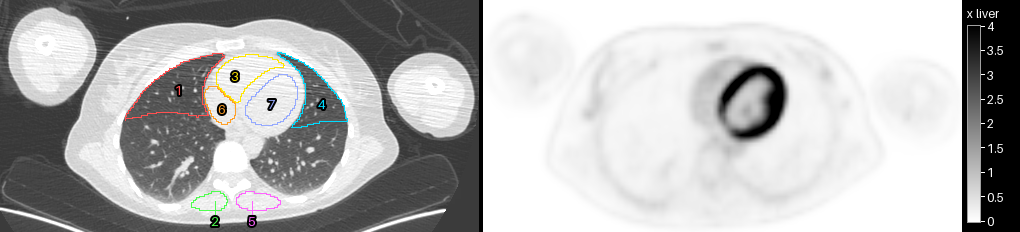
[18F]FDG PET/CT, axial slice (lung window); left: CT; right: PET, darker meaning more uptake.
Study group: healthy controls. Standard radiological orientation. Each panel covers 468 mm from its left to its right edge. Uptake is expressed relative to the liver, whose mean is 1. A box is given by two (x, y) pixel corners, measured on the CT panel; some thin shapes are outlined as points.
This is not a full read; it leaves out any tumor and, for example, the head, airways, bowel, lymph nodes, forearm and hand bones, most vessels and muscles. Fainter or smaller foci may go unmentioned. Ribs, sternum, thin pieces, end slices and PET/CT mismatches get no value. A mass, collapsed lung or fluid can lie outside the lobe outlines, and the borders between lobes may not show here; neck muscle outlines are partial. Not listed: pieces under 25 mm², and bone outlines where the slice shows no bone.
Chest.
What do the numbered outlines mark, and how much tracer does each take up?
1: right middle lobe, mean uptake 0.1 times the liver's
2: right deep back muscles, mean uptake 0.3 times the liver's
3: right ventricle, mean uptake 1.1 times the liver's
4: left upper lobe, mean uptake 0.2 times the liver's
5: left deep back muscles, mean uptake 0.3 times the liver's
6: right atrium, mean uptake 0.8 times the liver's
7: left ventricle, mean uptake 1.7 times the liver's
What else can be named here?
Left lower lobe: (251, 122)-(348, 195); mean uptake 0.2 times the liver's
Right lower lobe: (120, 113)-(224, 203); mean uptake 0.2 times the liver's
Myocardium: outline (284, 66) (294, 69) (303, 82) (303, 105) (297, 118) (286, 128) (275, 133) (262, 133) (251, 123) (277, 125) (295, 108) (298, 86) (293, 77) (278, 73) (268, 79) (247, 100) (244, 115) (239, 102) (245, 89) (258, 77) (270, 69); peak over 4 x liver, where the scale ends
Aorta: (243, 134)-(264, 155); mean uptake 1.1 times the liver's
Left humerus: (425, 77)-(444, 94); mean uptake 0.2 times the liver's
Right humerus: (35, 35)-(54, 55); mean uptake 0.2 times the liver's
Sternum: (217, 40)-(242, 51)
Vertebrae (parts of two levels): (215, 143)-(246, 172) and (215, 179)-(224, 184) and (238, 179)-(247, 185) and (215, 183)-(249, 198)
Right ribs: (147, 60)-(175, 84) and (118, 111)-(124, 124) and (113, 134)-(118, 147) and (118, 156)-(124, 172) and (128, 179)-(141, 196) and (159, 205)-(178, 210)
Left ribs: (285, 49)-(312, 67) and (338, 92)-(347, 105) and (348, 123)-(352, 136) and (342, 149)-(347, 164) and (321, 173)-(335, 192) and (287, 196)-(306, 202)